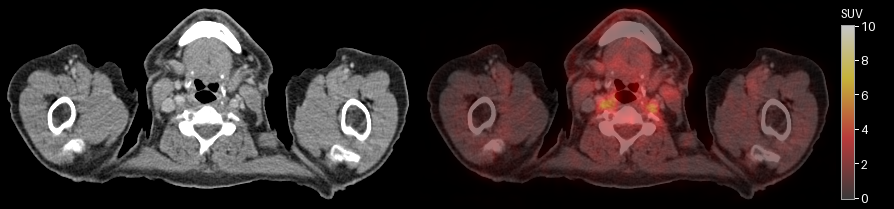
18F-FDG PET/CT, axial view; left: CT; right: fused PET/CT.
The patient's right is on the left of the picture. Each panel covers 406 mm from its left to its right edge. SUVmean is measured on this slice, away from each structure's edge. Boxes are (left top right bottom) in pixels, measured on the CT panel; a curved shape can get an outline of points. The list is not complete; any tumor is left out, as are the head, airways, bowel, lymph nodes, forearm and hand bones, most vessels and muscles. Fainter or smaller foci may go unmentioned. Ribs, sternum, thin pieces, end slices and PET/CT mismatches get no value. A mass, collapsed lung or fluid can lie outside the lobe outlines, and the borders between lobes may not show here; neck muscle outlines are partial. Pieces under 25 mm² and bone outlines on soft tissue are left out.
Level of the middle cervical spine.
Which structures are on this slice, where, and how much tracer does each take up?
The left humerus is at (341 99 371 142), mean SUV 0.8. Right humerus (47 97 75 135): mean SUV 0.8. Left scapula (331 145 360 163): mean SUV 0.8. Right scapula at (61 139 82 154). Cervical vertebra, outline 204,106 215,109 221,122 193,122 192,128 199,137 211,139 227,123 235,128 227,135 221,133 201,153 199,140 179,128 179,123 185,119 178,116 189,111 186,121 191,123 195,118 193,112 and (228 112 238 119), mean SUV 2.7.
Focal uptake at the level of the middle of the neck, right of the midline, next to the spine, at (177 89 198 115): SUV up to 5.6 here. There is a focus of increased uptake at the level of the middle of the neck, left of the midline, next to the spine (SUV up to 5.5 here), at (215 79 240 124). There is a focus of increased uptake at the level of the middle of the neck, far left of the midline (SUV up to 3.3 here), at (244 90 254 96).